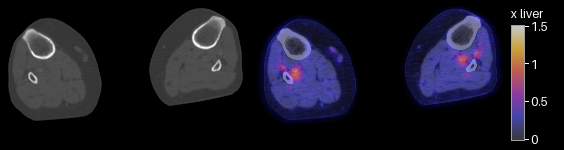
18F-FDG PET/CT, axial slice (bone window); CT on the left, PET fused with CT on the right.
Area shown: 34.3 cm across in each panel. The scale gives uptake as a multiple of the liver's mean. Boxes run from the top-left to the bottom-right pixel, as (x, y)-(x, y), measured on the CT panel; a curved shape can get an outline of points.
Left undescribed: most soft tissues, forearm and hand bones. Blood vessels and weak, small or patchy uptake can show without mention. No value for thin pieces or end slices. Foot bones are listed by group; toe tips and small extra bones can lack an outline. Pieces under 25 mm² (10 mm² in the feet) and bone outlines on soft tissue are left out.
The slice passes through the lower legs.
| Structure | Location | Uptake |
|---|---|---|
| left fibula | (211, 59)-(221, 71) | - |
| right fibula | (28, 72)-(37, 83) | - |
| left tibia | (192, 16)-(225, 49) | mean uptake 0.1 times the liver's |
| right tibia | (22, 28)-(55, 59) | mean uptake 0.1 times the liver's |